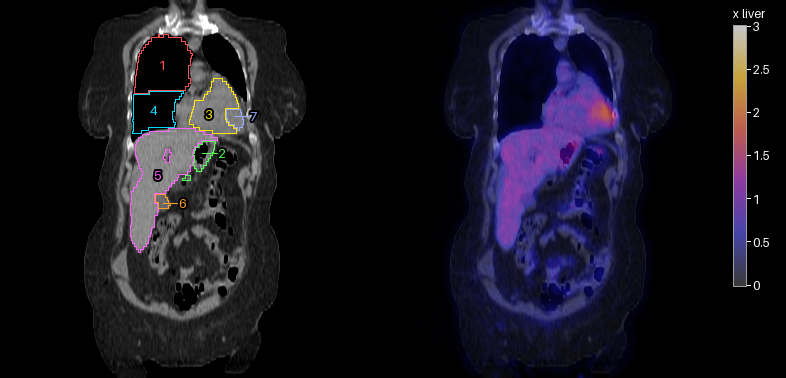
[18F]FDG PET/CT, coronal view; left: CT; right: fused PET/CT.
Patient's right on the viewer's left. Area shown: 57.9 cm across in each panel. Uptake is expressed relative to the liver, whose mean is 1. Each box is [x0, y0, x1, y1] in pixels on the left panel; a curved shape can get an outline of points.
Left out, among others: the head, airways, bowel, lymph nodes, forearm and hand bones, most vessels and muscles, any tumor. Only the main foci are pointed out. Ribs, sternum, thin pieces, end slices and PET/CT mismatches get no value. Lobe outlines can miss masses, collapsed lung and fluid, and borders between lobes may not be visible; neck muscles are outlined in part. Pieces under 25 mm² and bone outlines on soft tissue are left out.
The plane lies in the front part of the trunk.
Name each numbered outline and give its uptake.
1: right upper lobe, mean uptake 0.2 times the liver's
2: stomach, mean uptake 1.0 times the liver's
3: right ventricle, mean uptake 0.9 times the liver's
4: right middle lobe, mean uptake 0.1 times the liver's
5: liver, mean uptake on this slice 1.0 times the whole liver's mean
6: gallbladder, mean uptake 0.6 times the liver's
7: myocardium
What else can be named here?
Right lower lobe: [132, 134, 137, 140]
Left upper lobe: [202, 34, 245, 99]; mean uptake 0.2 times the liver's
Right atrium: [175, 87, 202, 121]; mean uptake 0.9 times the liver's
Aorta: [191, 62, 201, 80]
Pulmonary artery: [213, 75, 217, 77]
Left clavicle: [199, 16, 208, 24]
Right clavicle: [166, 16, 176, 27]
Sternum: [172, 19, 204, 33]
Right ribs: [136, 53, 137, 61] and [131, 72, 134, 80] and [128, 94, 131, 102] and [128, 112, 131, 118] and [128, 137, 130, 143]
Left ribs: [237, 50, 239, 58] and [243, 69, 246, 77] and [247, 91, 249, 99] and [246, 109, 251, 118]